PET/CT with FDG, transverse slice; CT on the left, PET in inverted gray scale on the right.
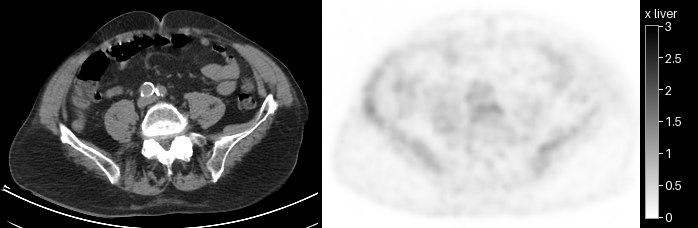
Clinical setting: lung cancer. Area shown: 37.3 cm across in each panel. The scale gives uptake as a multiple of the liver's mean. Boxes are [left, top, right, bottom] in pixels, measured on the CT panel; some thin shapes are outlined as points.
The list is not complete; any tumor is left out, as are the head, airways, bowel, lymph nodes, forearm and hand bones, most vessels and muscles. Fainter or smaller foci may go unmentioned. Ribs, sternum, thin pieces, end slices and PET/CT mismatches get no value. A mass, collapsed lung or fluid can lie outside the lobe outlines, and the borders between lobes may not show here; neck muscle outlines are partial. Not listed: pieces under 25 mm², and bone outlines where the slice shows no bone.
Level of the iliac crests.
Left common iliac artery: [155, 85, 166, 96]. Right common iliac artery: [140, 83, 154, 96]. Left common iliac vein: [148, 97, 157, 102]. Right common iliac vein: [137, 97, 147, 108]. The left deep back muscles are at [174, 161, 206, 189], mean uptake 0.3 times the liver's. Right deep back muscles, [122, 159, 164, 194], mean uptake 0.3 times the liver's. Left gluteus medius outline 267,120 270,120 270,126 261,141 238,162 229,164 227,158 232,149: mean uptake 0.4 times the liver's. Right gluteus medius: outline 64,146 69,146 91,159 98,166 101,174 96,175 70,158 64,152. The left psoas is at [187, 93, 222, 125], mean uptake 0.4 times the liver's. The left iliopsoas is at [222, 125, 243, 134]. Right psoas, [105, 101, 136, 140], mean uptake 0.6 times the liver's. Left ilium outline 269,95 276,105 273,112 230,148 222,171 214,181 207,163 215,144 224,137 250,128: mean uptake 0.7 times the liver's. The right ilium is at outline 61,125 81,143 109,159 118,168 116,182 112,183 92,159 61,139, mean uptake 0.6 times the liver's. Vertebrae (parts of two levels), [142, 104, 185, 134] and outline 191,134 201,137 191,143 189,150 184,149 184,153 176,152 168,165 160,161 151,147 146,152 147,155 142,153 145,140 152,140 168,152 177,138 and [148, 149, 155, 155] and [175, 153, 185, 158], mean uptake 0.8 times the liver's.